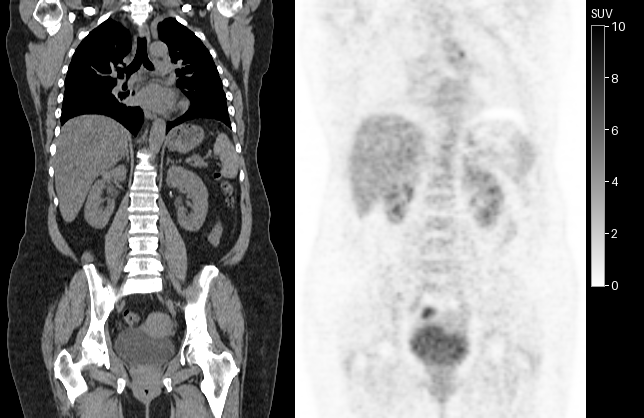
[18F]FDG PET/CT, coronal slice; CT on the left, PET in inverted gray scale on the right.
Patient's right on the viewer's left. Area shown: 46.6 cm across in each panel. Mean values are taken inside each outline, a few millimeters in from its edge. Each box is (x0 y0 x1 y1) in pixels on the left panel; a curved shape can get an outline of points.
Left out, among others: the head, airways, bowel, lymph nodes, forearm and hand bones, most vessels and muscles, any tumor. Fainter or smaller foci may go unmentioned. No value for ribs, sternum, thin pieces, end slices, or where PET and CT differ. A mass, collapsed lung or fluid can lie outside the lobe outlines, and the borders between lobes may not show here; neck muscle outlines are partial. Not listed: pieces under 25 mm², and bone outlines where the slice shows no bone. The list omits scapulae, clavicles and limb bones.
The plane lies in the middle of the trunk.
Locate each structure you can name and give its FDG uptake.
[{"structure": "left adrenal gland", "location": "(166 157 172 164)"}, {"structure": "right adrenal gland", "location": "(122 150 127 160)"}, {"structure": "left kidney", "location": "(166 165 207 230)", "uptake": "SUVmean about 3.4, similar to the liver"}, {"structure": "right kidney", "location": "(84 165 126 228)", "uptake": "SUVmean about 3.0, similar to the liver"}, {"structure": "liver", "location": "(54 114 129 222)", "uptake": "SUVmean about 3.1"}, {"structure": "left lower lobe", "location": "outline 191,103 202,103 208,107 225,109 230,126 215,117 191,117 171,126 166,132 167,122 176,120 190,108", "uptake": "SUVmean about 0.2, well below the liver"}, {"structure": "right lower lobe", "location": "(61 92 141 134) and (110 84 115 89)", "uptake": "SUVmean about 0.9, well below the liver"}, {"structure": "right middle lobe", "location": "(65 86 110 93)"}, {"structure": "left upper lobe", "location": "(160 19 225 108)", "uptake": "SUVmean about 0.8, well below the liver"}, {"structure": "right upper lobe", "location": "(65 19 129 89)", "uptake": "SUVmean about 0.7, well below the liver"}, {"structure": "pancreas", "location": "(191 157 206 166)"}, {"structure": "spleen", "location": "(213 133 237 177)", "uptake": "SUVmean about 2.3, below the liver"}, {"structure": "stomach", "location": "(166 122 203 153)", "uptake": "SUVmean about 1.4, below the liver"}, {"structure": "myocardium", "location": "(177 101 187 110)"}, {"structure": "left atrium", "location": "(137 82 171 110)", "uptake": "SUVmean about 2.7, similar to the liver"}, {"structure": "aorta", "location": "(149 118 165 155) and (150 41 167 55)", "uptake": "SUVmean about 2.7, similar to the liver"}, {"structure": "portal and splenic vein", "location": "(185 156 197 162)"}, {"structure": "pulmonary artery", "location": "(157 60 170 72) and (128 77 137 83)", "uptake": "SUVmean about 2.4, below the liver"}, {"structure": "right gluteus maximus", "location": "(44 317 52 340)", "uptake": "SUVmean about 0.7"}, {"structure": "left gluteus medius", "location": "(210 274 242 348)", "uptake": "SUVmean about 0.8"}, {"structure": "right gluteus medius", "location": "(53 270 86 355)", "uptake": "SUVmean about 0.8"}, {"structure": "left gluteus minimus", "location": "outline 206,307 211,309 215,329 223,345 221,350 217,348 208,331 208,324 205,318", "uptake": "SUVmean about 1.1"}, {"structure": "right gluteus minimus", "location": "outline 86,311 89,321 85,335 77,348 69,351 65,350 73,344 83,325", "uptake": "SUVmean about 1.1"}, {"structure": "left psoas", "location": "(158 197 185 280)", "uptake": "SUVmean about 1.2"}, {"structure": "left iliopsoas", "location": "(185 279 197 301)"}, {"structure": "right psoas", "location": "(106 195 127 275)", "uptake": "SUVmean about 1.1"}, {"structure": "left hip bone", "location": "outline 210,264 217,270 216,275 212,277 209,283 204,302 206,331 211,342 209,344 194,344 187,348 183,352 184,363 182,365 180,363 181,349 187,333 185,307 195,302 199,297 202,290 199,279 204,266 209,266 and (163 379 171 391)", "uptake": "SUVmean about 1.3"}, {"structure": "right hip bone", "location": "(83 264 111 368) and (117 379 125 393)", "uptake": "SUVmean about 1.4"}, {"structure": "sacrum", "location": "(109 277 160 299)", "uptake": "SUVmean about 1.9"}, {"structure": "vertebrae (parts of 9 levels)", "location": "(120 0 125 1) and (130 0 148 5) and (131 6 148 18) and (134 19 143 25) and (136 154 151 168) and (130 172 156 190) and (128 193 158 211) and (128 216 157 231) and (128 236 157 254) and (124 259 162 275)", "uptake": "SUVmean about 2.2"}, {"structure": "right ribs", "location": "(124 6 128 10) and (97 13 109 23) and (79 32 87 38) and (68 49 73 57) and (63 66 66 74) and (59 79 62 87) and (58 94 62 102) and (55 109 60 117) and (55 126 58 136) and (51 144 54 155) and (50 167 52 175) and (54 197 57 205)"}, {"structure": "left ribs", "location": "(175 17 186 25) and (196 32 204 40) and (210 51 214 57) and (217 66 221 72) and (223 79 227 85) and (226 92 231 100) and (228 105 233 115) and (231 122 235 130) and (236 144 239 151) and (240 171 242 179)"}]
On PET there is increased uptake at (188 210 194 216), (193 187 201 194) and (196 202 198 207), in or next to the left kidney (brightest of these: peak SUV 5.9 in this picture). On PET there is increased uptake at (92 193 101 198), (97 204 105 216) and (109 186 116 200), in or next to the right kidney (highest among them: peak SUV 6.0 in this picture).
Further areas of uptake in the abdomen or pelvis: (116 326 170 365) and (127 307 138 318); highest among them: peak SUV 7.1 in this picture.